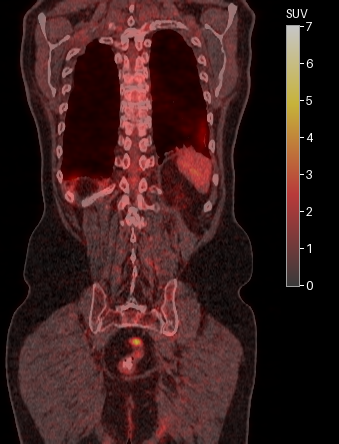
FDG PET/CT, coronal reformat; fused image.
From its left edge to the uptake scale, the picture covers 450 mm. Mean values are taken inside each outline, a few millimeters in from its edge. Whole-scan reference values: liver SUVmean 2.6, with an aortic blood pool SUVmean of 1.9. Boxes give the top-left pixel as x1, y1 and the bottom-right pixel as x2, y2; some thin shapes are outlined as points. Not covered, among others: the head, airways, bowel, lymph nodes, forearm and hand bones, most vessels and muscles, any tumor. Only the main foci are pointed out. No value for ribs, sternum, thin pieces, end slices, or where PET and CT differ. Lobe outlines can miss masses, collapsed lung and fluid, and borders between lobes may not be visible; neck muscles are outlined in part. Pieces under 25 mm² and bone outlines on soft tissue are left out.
The plane lies in the back part of the trunk.
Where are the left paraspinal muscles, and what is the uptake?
At x1=136 y1=214 x2=176 y2=293 and x1=134 y1=0 x2=155 y2=27; mean SUV 1.0.
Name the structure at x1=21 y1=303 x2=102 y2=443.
Right gluteus maximus, mean SUV 0.6.
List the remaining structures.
Left gluteus maximus: x1=159 y1=320 x2=240 y2=443; mean SUV 0.7
Sacrum: x1=98 y1=298 x2=163 y2=332; mean SUV 1.3
Upper lobe of the right lung: x1=73 y1=41 x2=117 y2=93; mean SUV 0.6, well below the liver
Left ribs: x1=151 y1=21 x2=187 y2=29 and x1=192 y1=37 x2=201 y2=46 and x1=144 y1=39 x2=150 y2=48 and x1=142 y1=51 x2=147 y2=63 and x1=198 y1=56 x2=205 y2=65 and x1=144 y1=67 x2=147 y2=78 and x1=200 y1=73 x2=207 y2=81 and x1=203 y1=92 x2=210 y2=104 and x1=148 y1=101 x2=149 y2=108 and x1=207 y1=112 x2=212 y2=125 and x1=147 y1=116 x2=150 y2=126 and x1=147 y1=135 x2=150 y2=145 and x1=209 y1=141 x2=213 y2=151 and x1=148 y1=155 x2=153 y2=166 and x1=213 y1=174 x2=217 y2=184 and x1=151 y1=187 x2=160 y2=194 and x1=204 y1=200 x2=211 y2=211
Right iliac bone: x1=89 y1=283 x2=105 y2=332; mean SUV 1.0
Lower lobe of the left lung: x1=150 y1=58 x2=207 y2=156 and x1=159 y1=159 x2=161 y2=162; mean SUV 0.7, well below the liver
Right ribs: x1=100 y1=37 x2=113 y2=44 and x1=66 y1=49 x2=76 y2=61 and x1=114 y1=54 x2=121 y2=63 and x1=62 y1=67 x2=70 y2=78 and x1=119 y1=69 x2=122 y2=80 and x1=61 y1=84 x2=69 y2=95 and x1=120 y1=84 x2=123 y2=95 and x1=120 y1=101 x2=123 y2=111 and x1=59 y1=103 x2=66 y2=113 and x1=120 y1=116 x2=124 y2=126 and x1=57 y1=124 x2=63 y2=134 and x1=119 y1=137 x2=123 y2=145 and x1=57 y1=146 x2=60 y2=156 and x1=115 y1=157 x2=121 y2=166 and x1=57 y1=170 x2=61 y2=183 and outline 111,185 113,185 113,188 108,194 97,196 92,200 91,203 82,205 82,200 89,199 95,193 99,193 and x1=65 y1=191 x2=72 y2=201
Upper lobe of the left lung: x1=151 y1=30 x2=194 y2=63; mean SUV 0.6, well below the liver
Spleen: x1=176 y1=150 x2=211 y2=194; mean SUV 2.3, similar to the liver
Right gluteus medius: x1=79 y1=290 x2=88 y2=308
Left gluteus medius: x1=176 y1=283 x2=201 y2=338; mean SUV 0.8
Right scapula: outline 39,13 44,15 44,33 49,43 53,45 67,36 50,51 49,81 55,90 53,95 48,83 49,45 38,21
Lower lobe of the right lung: x1=61 y1=81 x2=119 y2=177; mean SUV 0.6, well below the liver
Right paraspinal muscles: x1=86 y1=212 x2=130 y2=302 and x1=106 y1=0 x2=127 y2=31; mean SUV 0.7
Left iliac bone: x1=161 y1=279 x2=177 y2=334; mean SUV 1.3
Vertebrae (parts of 17 levels): x1=129 y1=6 x2=133 y2=12 and x1=127 y1=17 x2=133 y2=25 and x1=120 y1=22 x2=152 y2=40 and x1=108 y1=24 x2=115 y2=31 and x1=134 y1=37 x2=142 y2=50 and x1=115 y1=39 x2=127 y2=50 and x1=122 y1=56 x2=130 y2=72 and x1=134 y1=56 x2=143 y2=70 and x1=122 y1=73 x2=145 y2=87 and x1=123 y1=90 x2=147 y2=104 and x1=123 y1=107 x2=147 y2=121 and x1=124 y1=122 x2=146 y2=136 and x1=123 y1=139 x2=131 y2=149 and x1=139 y1=139 x2=146 y2=151 and x1=122 y1=154 x2=129 y2=168 and x1=139 y1=155 x2=146 y2=169 and x1=119 y1=176 x2=127 y2=190 and x1=139 y1=178 x2=146 y2=190 and x1=118 y1=195 x2=124 y2=209 and outline 139,195 141,195 146,204 154,204 155,202 158,206 156,211 152,209 136,210 140,228 134,226 132,220 130,224 126,224 125,220 125,215 129,208 131,206 137,207 139,203 137,197 and x1=125 y1=199 x2=127 y2=203 and x1=141 y1=217 x2=146 y2=226 and x1=120 y1=221 x2=122 y2=224 and x1=130 y1=229 x2=135 y2=241 and x1=131 y1=249 x2=135 y2=261 and x1=132 y1=266 x2=135 y2=282 and x1=130 y1=283 x2=133 y2=293; mean SUV 2.0
Left scapula: outline 230,4 233,4 233,5 235,6 235,12 232,17 232,20 231,21 231,23 230,25 228,26 225,33 224,33 221,37 221,46 223,49 223,53 224,54 224,57 225,59 224,60 224,66 223,67 223,72 221,73 221,83 220,84 220,87 218,90 218,93 216,96 215,95 215,90 216,89 216,86 218,83 218,81 219,80 219,73 223,65 223,62 224,61 224,54 221,50 221,43 218,37 216,36 215,34 213,33 213,32 211,31 210,29 208,29 208,28 207,27 205,27 205,26 206,24 207,24 208,26 210,26 210,27 212,28 213,30 214,30 216,34 222,34 227,25 227,22 228,21 228,6 229,6